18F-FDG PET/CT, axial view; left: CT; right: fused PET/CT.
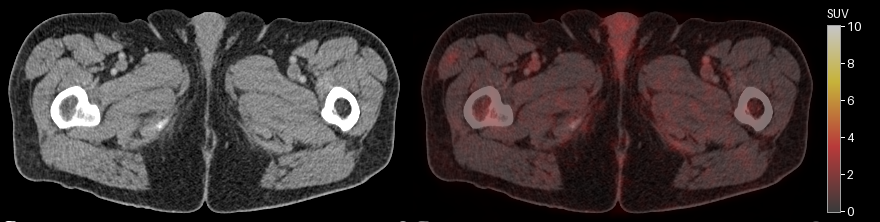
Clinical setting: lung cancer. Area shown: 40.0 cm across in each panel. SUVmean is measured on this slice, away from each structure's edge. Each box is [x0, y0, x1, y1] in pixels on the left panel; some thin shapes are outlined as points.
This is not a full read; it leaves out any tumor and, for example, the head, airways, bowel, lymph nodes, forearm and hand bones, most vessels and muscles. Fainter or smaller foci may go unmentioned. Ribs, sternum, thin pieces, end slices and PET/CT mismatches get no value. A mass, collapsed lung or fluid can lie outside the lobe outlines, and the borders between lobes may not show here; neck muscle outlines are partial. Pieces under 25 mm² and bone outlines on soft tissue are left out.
Level of the upper thighs, below the pelvic bones.
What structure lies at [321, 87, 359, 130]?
Left femur, SUVmean 0.8.
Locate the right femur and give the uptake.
At [50, 86, 99, 128]; SUVmean 1.1.
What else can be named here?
Left gluteus maximus: [267, 140, 354, 186]; SUVmean 0.6
Right gluteus maximus: [43, 136, 145, 187]; SUVmean 0.6
Right ischium: [158, 120, 165, 127]